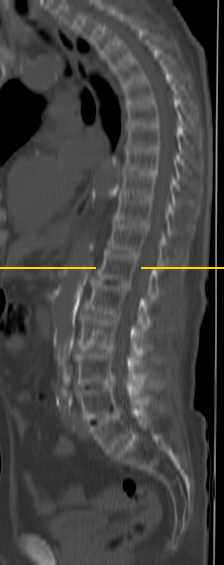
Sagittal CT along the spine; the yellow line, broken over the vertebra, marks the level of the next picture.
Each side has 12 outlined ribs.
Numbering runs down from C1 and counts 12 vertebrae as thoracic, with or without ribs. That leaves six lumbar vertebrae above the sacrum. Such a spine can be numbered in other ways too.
The slice is at L1.
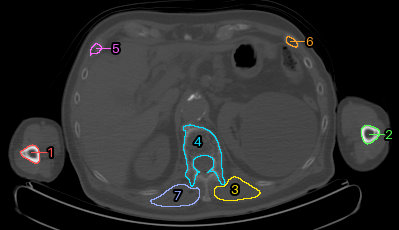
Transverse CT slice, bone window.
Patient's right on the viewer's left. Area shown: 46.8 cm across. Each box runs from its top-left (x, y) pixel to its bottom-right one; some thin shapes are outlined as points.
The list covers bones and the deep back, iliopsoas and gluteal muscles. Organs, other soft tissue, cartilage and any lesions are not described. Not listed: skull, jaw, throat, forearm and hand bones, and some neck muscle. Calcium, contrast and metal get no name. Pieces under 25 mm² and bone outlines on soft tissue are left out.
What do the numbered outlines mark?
1: right humerus
2: left humerus
3: left deep back muscles
4: L1 vertebra
5: right 7th rib
6: left 7th rib
7: right deep back muscles
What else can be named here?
Part of T12: outline (211, 173) (215, 174) (217, 180) (210, 181) (207, 184) (209, 200) (203, 200) (205, 185) (202, 181) (196, 181) (196, 176) (201, 175) (206, 178)
Left 8th rib: (304, 57) to (311, 67)
Left 9th rib: (317, 83) to (322, 93)
Left 10th rib: (322, 116) to (327, 131)
Left 11th rib: (303, 157) to (314, 167)
Left 12th rib: (256, 181) to (273, 185)
Right 8th rib: (82, 67) to (86, 78)
Right 9th rib: (75, 92) to (79, 103)
Right 10th rib: (75, 122) to (79, 136)
Right 11th rib: (93, 171) to (106, 181)
Right 12th rib: (139, 190) to (156, 194)